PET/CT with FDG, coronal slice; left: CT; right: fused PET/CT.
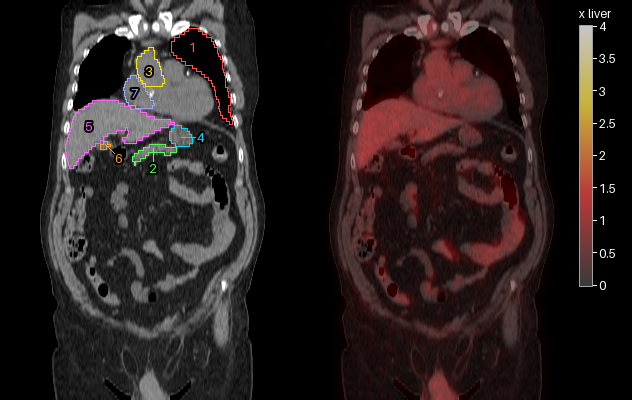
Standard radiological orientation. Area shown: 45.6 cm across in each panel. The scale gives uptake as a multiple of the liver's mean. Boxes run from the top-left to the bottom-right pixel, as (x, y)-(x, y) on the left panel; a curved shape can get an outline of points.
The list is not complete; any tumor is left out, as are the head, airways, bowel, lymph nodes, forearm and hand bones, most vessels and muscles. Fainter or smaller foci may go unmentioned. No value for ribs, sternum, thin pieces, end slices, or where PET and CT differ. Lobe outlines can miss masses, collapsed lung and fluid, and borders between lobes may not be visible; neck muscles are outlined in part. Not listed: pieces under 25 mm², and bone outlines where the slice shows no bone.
The plane lies in the front part of the trunk.
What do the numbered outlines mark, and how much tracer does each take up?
1: left upper lobe, mean uptake 0.2 times the liver's
2: pancreas, mean uptake 0.5 times the liver's
3: aorta, mean uptake 0.9 times the liver's
4: stomach, mean uptake 0.5 times the liver's
5: liver, mean uptake on this slice 1.0 times the whole liver's mean
6: gallbladder
7: right atrium, mean uptake 0.8 times the liver's
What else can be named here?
Right lower lobe: (74, 91)-(108, 108)
Right middle lobe: (78, 72)-(120, 93); mean uptake 0.2 times the liver's
Right upper lobe: (79, 34)-(129, 77); mean uptake 0.2 times the liver's
Myocardium: outline (182, 78) (203, 78) (209, 84) (214, 105) (206, 118) (199, 118) (198, 121) (179, 121) (178, 118) (173, 118) (172, 115) (169, 115) (163, 100) (171, 99) (172, 84) (175, 84) (176, 81) (181, 81); mean uptake 0.5 times the liver's
Left ventricle: (176, 81)-(208, 115) and (166, 91)-(170, 99); mean uptake 0.6 times the liver's
Right ventricle: (153, 100)-(168, 115); mean uptake 0.6 times the liver's
Portal and splenic vein: (119, 131)-(124, 133)
Main pulmonary artery: (163, 59)-(182, 83); mean uptake 0.8 times the liver's
Left ilium: (223, 281)-(225, 290)
Left clavicle: (160, 12)-(171, 30)
Right clavicle: (129, 16)-(140, 33)
Sternum: (152, 22)-(159, 30) and (144, 25)-(146, 30)
Right ribs: (97, 34)-(102, 43) and (84, 50)-(88, 58) and (75, 66)-(78, 74) and (73, 84)-(76, 93) and (68, 100)-(72, 108) and (64, 122)-(68, 133) and (62, 153)-(65, 168)
Left ribs: (179, 22)-(188, 33) and (200, 28)-(206, 33) and (215, 41)-(220, 46) and (222, 56)-(226, 65) and (226, 75)-(229, 80) and (231, 94)-(235, 105) and (233, 116)-(237, 127) and (239, 150)-(242, 161)